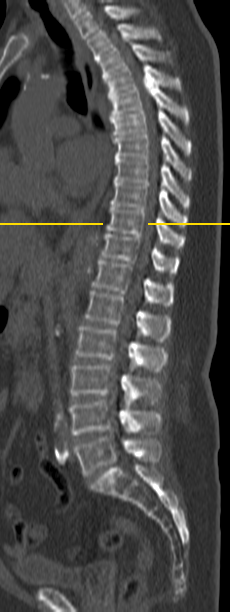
The yellow line on this side view shows where the following axial slice lies.
Level: T10.
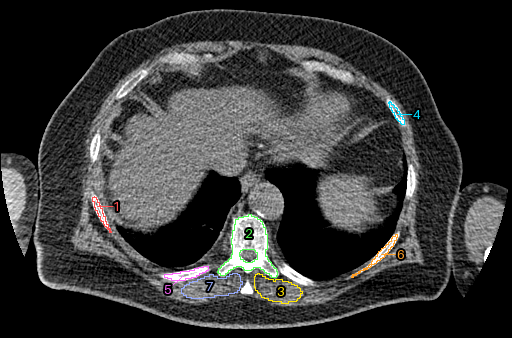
Axial CT, soft-tissue window.
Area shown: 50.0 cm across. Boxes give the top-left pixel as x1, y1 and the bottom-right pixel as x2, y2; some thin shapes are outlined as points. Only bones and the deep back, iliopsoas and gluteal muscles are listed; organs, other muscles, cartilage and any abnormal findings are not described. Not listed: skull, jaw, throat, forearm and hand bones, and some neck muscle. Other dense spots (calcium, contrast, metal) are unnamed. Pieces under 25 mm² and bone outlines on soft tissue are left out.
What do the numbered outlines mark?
1: right 9th rib
2: T10 vertebra
3: left deep back muscles
4: left 7th rib
5: right 10th rib
6: left 9th rib
7: right deep back muscles
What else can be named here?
Part of T9: x1=241 y1=282 x2=251 y2=293
Left 8th rib: x1=406 y1=165 x2=414 y2=198
Left 10th rib: x1=279 y1=264 x2=311 y2=283
Right 7th rib: x1=117 y1=73 x2=142 y2=96
Right 8th rib: x1=91 y1=134 x2=99 y2=161